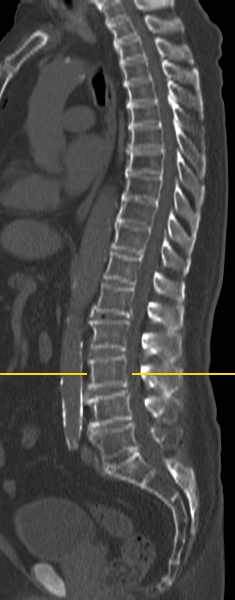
The yellow line on this side view shows where the following axial slice lies.
The line crosses the L3 vertebral body.
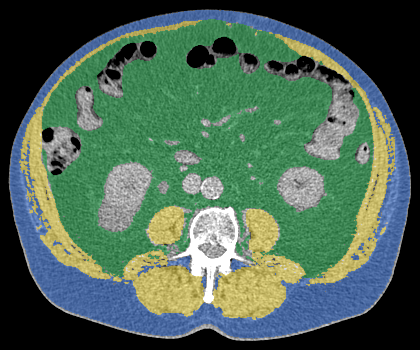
Transverse CT slice, soft-tissue window, with three tissues tinted.
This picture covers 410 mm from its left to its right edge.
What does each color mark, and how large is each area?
Blue: subcutaneous fat, 216 cm²
Yellow: skeletal muscle, 173 cm²
Green: visceral fat, 445 cm²